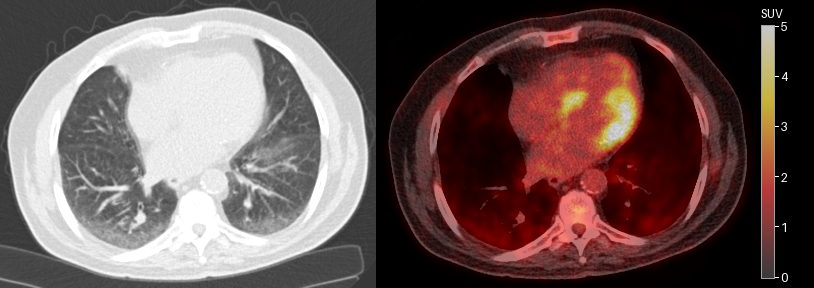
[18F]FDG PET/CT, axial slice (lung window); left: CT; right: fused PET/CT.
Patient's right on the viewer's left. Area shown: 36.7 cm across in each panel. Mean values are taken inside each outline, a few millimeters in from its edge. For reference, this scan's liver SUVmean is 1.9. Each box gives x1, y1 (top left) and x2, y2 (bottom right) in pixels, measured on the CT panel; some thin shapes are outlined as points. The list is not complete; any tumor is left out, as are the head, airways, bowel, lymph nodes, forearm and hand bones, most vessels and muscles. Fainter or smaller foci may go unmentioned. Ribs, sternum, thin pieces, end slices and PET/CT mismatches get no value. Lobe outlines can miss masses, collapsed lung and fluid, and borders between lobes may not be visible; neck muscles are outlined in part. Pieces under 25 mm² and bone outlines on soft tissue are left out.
Thoracic level.
[{"structure": "left lower lobe", "location": "x1=222 y1=138 x2=320 y2=234", "uptake": "SUVmean about 0.9, below the liver"}, {"structure": "right lower lobe", "location": "x1=59 y1=147 x2=177 y2=249", "uptake": "SUVmean about 0.8, below the liver"}, {"structure": "right middle lobe", "location": "x1=58 y1=65 x2=138 y2=155", "uptake": "SUVmean about 0.4, well below the liver"}, {"structure": "left upper lobe", "location": "x1=242 y1=39 x2=320 y2=147", "uptake": "SUVmean about 0.4, well below the liver"}, {"structure": "myocardium", "location": "outline 230,53 251,62 262,88 262,106 248,134 235,143 224,144 222,142 244,121 249,110 252,85 245,67 237,61 222,64 214,71 200,97 185,109 179,108 202,71 219,56", "uptake": "SUVmean about 3.2, above the liver"}, {"structure": "left atrium", "location": "x1=150 y1=125 x2=220 y2=175", "uptake": "SUVmean about 1.7, similar to the liver"}, {"structure": "right atrium", "location": "x1=127 y1=85 x2=172 y2=141", "uptake": "SUVmean about 1.4, below the liver"}, {"structure": "left ventricle", "location": "x1=179 y1=62 x2=251 y2=143", "uptake": "SUVmean about 2.4, above the liver"}, {"structure": "right ventricle", "location": "x1=147 y1=55 x2=218 y2=110", "uptake": "SUVmean about 1.5, below the liver"}, {"structure": "aorta", "location": "x1=201 y1=168 x2=228 y2=192", "uptake": "SUVmean about 1.7, similar to the liver"}, {"structure": "left deep back muscles", "location": "x1=206 y1=242 x2=249 y2=260", "uptake": "SUVmean about 0.8"}, {"structure": "right deep back muscles", "location": "x1=156 y1=244 x2=195 y2=261", "uptake": "SUVmean about 0.9"}, {"structure": "sternum", "location": "x1=161 y1=28 x2=196 y2=45"}, {"structure": "vertebrae (parts of two levels)", "location": "outline 193,192 203,193 211,199 214,214 209,221 218,234 204,237 207,225 195,221 189,227 195,237 186,237 177,247 170,247 186,232 181,202 184,196 and x1=184 y1=235 x2=214 y2=254"}, {"structure": "right ribs", "location": "x1=78 y1=58 x2=103 y2=83 and x1=50 y1=111 x2=58 y2=154 and outline 56,185 75,219 81,237 73,231 59,209 56,200 and outline 177,218 183,228 166,246 135,260 115,258 151,244 168,231"}, {"structure": "left ribs", "location": "x1=267 y1=38 x2=294 y2=63 and x1=315 y1=98 x2=328 y2=137 and outline 324,168 326,169 322,192 311,214 304,221 309,212 310,199 316,182 and outline 216,217 241,233 262,239 262,243 246,243 231,239 215,227"}]